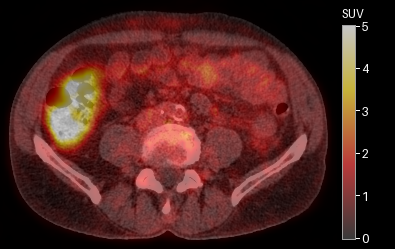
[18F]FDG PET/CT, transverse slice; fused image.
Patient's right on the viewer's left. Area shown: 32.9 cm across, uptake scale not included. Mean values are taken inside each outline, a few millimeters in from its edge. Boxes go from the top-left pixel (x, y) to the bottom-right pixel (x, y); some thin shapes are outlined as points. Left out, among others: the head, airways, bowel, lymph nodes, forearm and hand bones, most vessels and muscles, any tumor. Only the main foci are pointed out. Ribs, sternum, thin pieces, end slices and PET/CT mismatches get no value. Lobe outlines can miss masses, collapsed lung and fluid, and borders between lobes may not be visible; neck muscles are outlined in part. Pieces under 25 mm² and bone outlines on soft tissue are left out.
Level of the iliac crests.
On this slice:
Left common iliac artery: (173, 105) to (187, 121)
Right common iliac artery: (156, 102) to (175, 116)
Left deep back muscles: (178, 191) to (229, 230); SUVmean about 0.7
Right deep back muscles: (104, 187) to (161, 230); SUVmean about 0.7
Left gluteus medius: (268, 171) to (287, 184)
Right gluteus medius: (54, 171) to (75, 187)
Left psoas: (205, 128) to (240, 167); SUVmean about 0.9
Right psoas: (101, 125) to (138, 166); SUVmean about 0.9
Left ilium: outline (301, 134) (306, 134) (306, 146) (301, 155) (262, 179) (233, 206) (233, 191) (248, 177) (277, 162); SUVmean about 1.0
Right ilium: outline (34, 134) (38, 134) (68, 167) (90, 180) (100, 194) (98, 204) (93, 203) (72, 179) (36, 153); SUVmean about 1.1
Vertebrae (parts of two levels): (144, 125) to (200, 164) and (136, 168) to (152, 186) and (185, 170) to (201, 186) and (141, 176) to (161, 192) and (178, 177) to (197, 192) and (162, 202) to (169, 212); SUVmean about 1.5
There is increased uptake outside the named organs at (49, 76) to (93, 141) (peak over SUV 5, where the scale ends).